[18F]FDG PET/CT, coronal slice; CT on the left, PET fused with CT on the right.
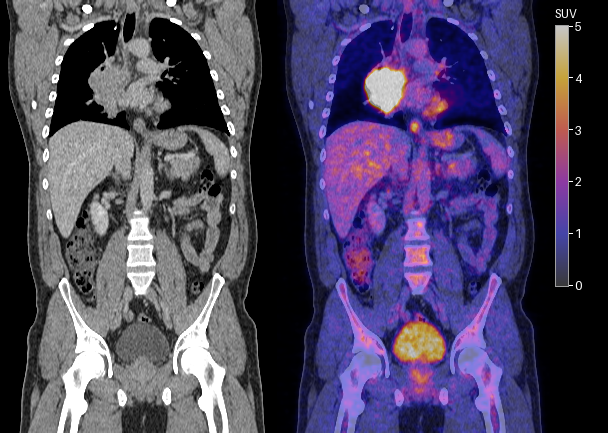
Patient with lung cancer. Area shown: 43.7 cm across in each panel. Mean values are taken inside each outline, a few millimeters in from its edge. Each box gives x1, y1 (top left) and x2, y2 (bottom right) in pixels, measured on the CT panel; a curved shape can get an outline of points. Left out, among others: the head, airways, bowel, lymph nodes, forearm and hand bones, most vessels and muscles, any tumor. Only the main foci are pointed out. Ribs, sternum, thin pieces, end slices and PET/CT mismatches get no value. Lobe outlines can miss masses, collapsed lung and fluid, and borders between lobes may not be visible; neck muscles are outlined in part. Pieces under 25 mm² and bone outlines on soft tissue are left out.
The plane lies in the middle of the trunk.
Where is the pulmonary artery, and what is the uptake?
At x1=138 y1=58 x2=159 y2=74; SUVmean about 1.2.
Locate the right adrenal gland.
At x1=110 y1=172 x2=118 y2=181.
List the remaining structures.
Left iliopsoas: x1=155 y1=231 x2=210 y2=331; SUVmean about 1.0
Right femur: x1=57 y1=351 x2=103 y2=432; SUVmean about 1.1
Right middle lobe: x1=80 y1=86 x2=84 y2=89
Liver: x1=48 y1=122 x2=117 y2=237 and x1=126 y1=135 x2=133 y2=156; SUVmean about 2.0
Right iliac artery: x1=117 y1=302 x2=121 y2=314
Right clavicle: x1=83 y1=6 x2=90 y2=12
Right ribs: x1=82 y1=24 x2=92 y2=31 and x1=63 y1=39 x2=73 y2=44 and x1=55 y1=56 x2=62 y2=65 and x1=52 y1=75 x2=57 y2=81 and x1=49 y1=92 x2=55 y2=100 and x1=46 y1=109 x2=52 y2=117 and x1=43 y1=126 x2=47 y2=138 and x1=43 y1=150 x2=47 y2=160 and x1=43 y1=180 x2=47 y2=188 and x1=46 y1=210 x2=50 y2=218
Left inferior pubic (ischiopubic) ramus and ischium: x1=162 y1=388 x2=170 y2=404; SUVmean about 1.7
Left adrenal gland: x1=157 y1=157 x2=168 y2=177
Left iliac artery: x1=161 y1=302 x2=167 y2=312
Left ilium and acetabulum: outline 214,274 222,277 223,282 217,297 214,298 210,307 204,330 208,346 204,350 192,348 186,351 182,357 180,355 177,358 178,372 175,374 173,370 173,354 177,339 196,320 206,305; SUVmean about 1.7
Right iliac vein: x1=122 y1=285 x2=130 y2=303 and x1=110 y1=313 x2=120 y2=329; SUVmean about 1.2
Inferior vena cava: x1=113 y1=127 x2=130 y2=179; SUVmean about 1.8
Left femur: x1=181 y1=347 x2=228 y2=432; SUVmean about 1.3
Myocardium: x1=159 y1=103 x2=162 y2=106
Pancreas: x1=169 y1=157 x2=199 y2=181; SUVmean about 1.9
Right scapula: x1=32 y1=101 x2=34 y2=106
Right ilium and acetabulum: outline 63,277 68,283 70,299 81,320 93,332 98,334 106,345 109,359 111,360 111,376 107,376 107,367 104,363 103,365 98,357 92,353 79,355 79,352 76,351 77,332 75,324 63,299 63,294 58,288 58,283; SUVmean about 1.7
Portal and splenic vein: x1=164 y1=152 x2=194 y2=160
Stomach: x1=151 y1=129 x2=186 y2=151; SUVmean about 2.2
Vertebrae (parts of four levels): x1=134 y1=212 x2=140 y2=213 and x1=127 y1=217 x2=151 y2=239 and x1=126 y1=246 x2=154 y2=265 and x1=127 y1=272 x2=153 y2=293; SUVmean about 2.4
Left gluteus minimus: x1=208 y1=304 x2=224 y2=357; SUVmean about 1.0
Right iliopsoas: x1=71 y1=229 x2=125 y2=333; SUVmean about 0.9
Left ribs: x1=171 y1=19 x2=181 y2=23 and x1=191 y1=34 x2=199 y2=38 and x1=203 y1=51 x2=210 y2=59 and x1=210 y1=71 x2=217 y2=80 and x1=216 y1=90 x2=223 y2=98 and x1=221 y1=105 x2=229 y2=113 and x1=227 y1=122 x2=233 y2=134 and x1=230 y1=146 x2=235 y2=156 and x1=232 y1=171 x2=235 y2=177 and x1=230 y1=204 x2=234 y2=213
Left upper lobe: x1=149 y1=19 x2=212 y2=93; SUVmean about 0.8
Left iliac vein: x1=146 y1=287 x2=156 y2=301 and x1=163 y1=313 x2=171 y2=327; SUVmean about 1.1
Left clavicle: x1=167 y1=0 x2=174 y2=5
Right gluteus minimus: x1=60 y1=306 x2=74 y2=359; SUVmean about 0.9
Right lower lobe: outline 70,88 83,90 86,99 82,101 83,111 87,107 92,109 95,114 105,116 107,120 113,120 119,112 123,112 127,128 125,125 115,125 114,123 104,123 103,121 93,121 92,119 79,117 60,126 49,136 58,92 69,90; SUVmean about 0.4
Left gluteus medius: x1=218 y1=287 x2=242 y2=357; SUVmean about 1.0
Left lower lobe: x1=155 y1=86 x2=229 y2=134; SUVmean about 0.7
Right kidney: x1=90 y1=193 x2=107 y2=235
Right upper lobe: x1=57 y1=21 x2=118 y2=91; SUVmean about 0.9
Aorta: x1=140 y1=161 x2=153 y2=209 and x1=128 y1=39 x2=149 y2=55; SUVmean about 1.7
Left atrium: x1=119 y1=82 x2=153 y2=108; SUVmean about 1.9
Right inferior pubic (ischiopubic) ramus and ischium: x1=117 y1=390 x2=125 y2=406
Urinary bladder: x1=116 y1=328 x2=167 y2=359; peak over SUV 5, where the scale ends
Right gluteus medius: x1=38 y1=291 x2=64 y2=368; SUVmean about 0.9
Spleen: outline 178,127 199,127 212,133 214,137 217,137 224,144 229,156 229,166 222,177 214,170 213,156 206,151 196,131 191,128 178,130; SUVmean about 1.6
An area of increased uptake lies in the chest, right of the midline, covering x1=87 y1=66 x2=128 y2=111; peak over SUV 5, where the scale ends. Focal uptake in the lower chest or upper abdomen, near the midline, at x1=135 y1=124 x2=139 y2=130: peak SUV 4.5 in this picture.